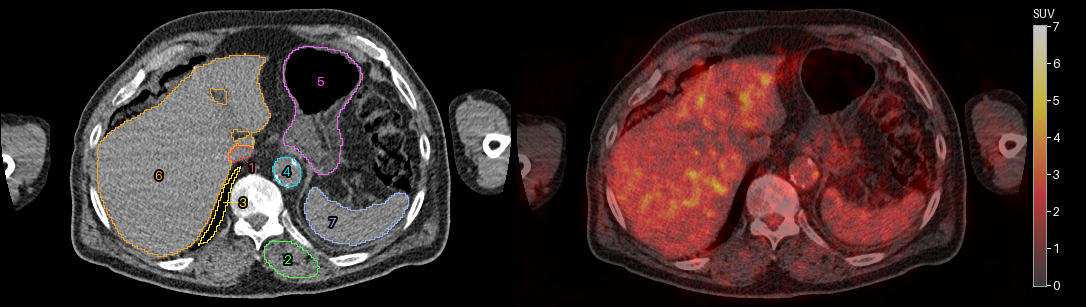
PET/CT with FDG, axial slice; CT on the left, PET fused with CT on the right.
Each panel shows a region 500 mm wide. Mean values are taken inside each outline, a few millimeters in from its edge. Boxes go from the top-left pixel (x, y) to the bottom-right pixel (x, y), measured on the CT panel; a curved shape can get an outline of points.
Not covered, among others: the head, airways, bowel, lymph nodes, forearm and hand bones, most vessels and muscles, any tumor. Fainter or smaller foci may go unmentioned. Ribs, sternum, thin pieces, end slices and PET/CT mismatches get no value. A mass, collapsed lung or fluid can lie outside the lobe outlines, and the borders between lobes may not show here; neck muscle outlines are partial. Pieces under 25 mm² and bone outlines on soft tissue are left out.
Level of the lung bases and upper abdomen.
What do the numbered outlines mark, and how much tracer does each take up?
1: inferior vena cava, SUVmean 1.1
2: left deep back muscles, SUVmean 0.9
3: right lower lobe
4: aorta, SUVmean 1.8
5: stomach, SUVmean 0.6
6: liver, SUVmean 2.2
7: spleen, SUVmean 1.9
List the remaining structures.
Portal and splenic vein: (349, 187) to (356, 200)
Right deep back muscles: (197, 238) to (251, 280); SUVmean 0.8
Left humerus: (483, 133) to (509, 157); SUVmean 0.9
Right humerus: (4, 155) to (14, 175)
Vertebrae (parts of two levels): (235, 175) to (282, 229) and (235, 218) to (250, 226) and outline (235, 227) (241, 229) (247, 227) (255, 232) (277, 229) (282, 230) (282, 233) (269, 234) (257, 249) (254, 238) (248, 234) (235, 233)
Right ribs: (114, 89) to (130, 102) and (91, 124) to (100, 143) and (91, 187) to (108, 226) and (158, 258) to (191, 269)
Left ribs: (392, 73) to (414, 106) and (420, 133) to (428, 157) and (406, 190) to (424, 226) and (282, 212) to (310, 246) and (331, 254) to (368, 265)